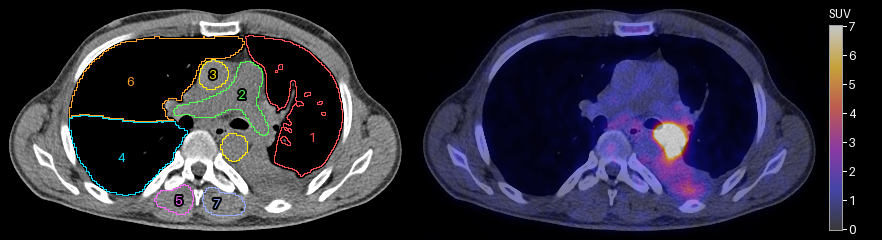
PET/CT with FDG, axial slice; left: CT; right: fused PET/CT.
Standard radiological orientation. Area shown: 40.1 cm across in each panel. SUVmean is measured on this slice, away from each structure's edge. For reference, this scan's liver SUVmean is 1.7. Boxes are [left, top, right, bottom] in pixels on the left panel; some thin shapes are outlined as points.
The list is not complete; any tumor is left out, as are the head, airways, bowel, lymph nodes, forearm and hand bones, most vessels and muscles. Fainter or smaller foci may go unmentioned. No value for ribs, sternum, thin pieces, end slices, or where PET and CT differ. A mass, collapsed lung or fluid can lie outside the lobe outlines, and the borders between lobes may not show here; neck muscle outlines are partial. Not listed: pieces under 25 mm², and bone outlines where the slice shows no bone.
Thoracic level.
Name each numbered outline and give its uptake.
1: left upper lobe, SUVmean about 0.5, well below the liver
2: pulmonary artery, SUVmean about 1.0, below the liver
3: aorta, SUVmean about 1.2, below the liver
4: right lower lobe, SUVmean about 0.4, well below the liver
5: right deep back muscles, SUVmean about 0.7
6: right upper lobe, SUVmean about 0.4, well below the liver
7: left deep back muscles, SUVmean about 0.5
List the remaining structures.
Left scapula: outline 368,151 371,151 371,155 364,170 347,177 335,190 319,201 319,197 326,190 337,185 350,171 354,162; SUVmean about 1.1
Right scapula: outline 35,145 51,156 57,173 74,186 77,193 70,190 51,168 39,162 34,150
Sternum: [201, 21, 239, 35]
Vertebrae (parts of two levels): outline 188,159 198,159 188,167 193,177 183,177 181,183 170,189 165,187 166,181 173,176 183,177 183,168 and outline 200,159 212,162 213,174 232,182 232,191 225,191 213,181 203,177 208,165 and [194, 190, 202, 203]
Right ribs: outline 122,36 125,37 102,50 82,70 76,80 76,73 86,56 106,42 and [62, 127, 75, 164] and outline 177,153 182,158 181,166 171,170 153,191 145,192 148,185 174,160 and [86, 184, 111, 203]
Left ribs: [340, 84, 350, 140] and outline 220,155 244,181 248,190 247,195 224,171 215,166 215,160 and [306, 170, 330, 194] and [265, 201, 288, 212]
Increased uptake in the chest, left of the midline, next to the left upper lobe and the aorta covers [238, 119, 277, 177] (peak over SUV 7, where the scale ends). A focus of increased uptake lies in the chest, left of the midline, at [261, 174, 287, 196]; peak SUV 3.9 in this picture.